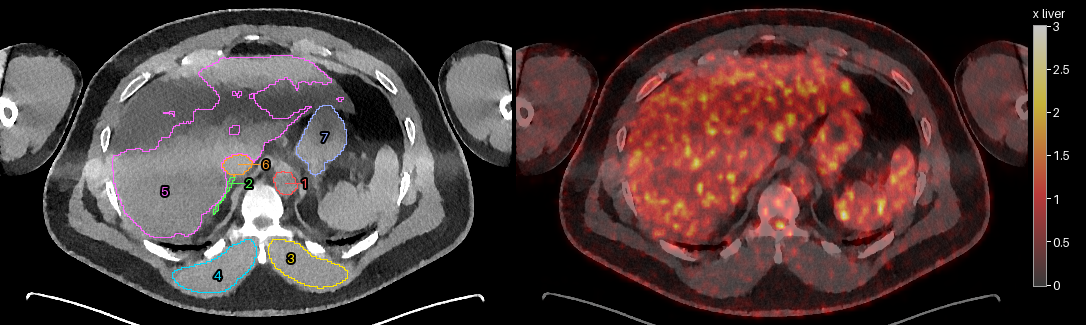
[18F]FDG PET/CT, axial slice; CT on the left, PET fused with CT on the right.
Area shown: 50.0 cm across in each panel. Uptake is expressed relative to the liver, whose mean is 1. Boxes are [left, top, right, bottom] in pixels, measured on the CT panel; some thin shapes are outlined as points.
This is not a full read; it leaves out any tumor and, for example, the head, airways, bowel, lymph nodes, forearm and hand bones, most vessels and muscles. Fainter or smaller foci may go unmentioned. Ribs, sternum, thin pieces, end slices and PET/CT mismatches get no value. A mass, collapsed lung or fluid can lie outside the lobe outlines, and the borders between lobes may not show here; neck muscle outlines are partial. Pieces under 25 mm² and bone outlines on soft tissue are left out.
The slice passes through the abdomen.
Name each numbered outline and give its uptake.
1: aorta, about 0.9 x liver
2: right adrenal
3: left paraspinal muscles, about 0.2 x liver
4: right paraspinal muscles, about 0.2 x liver
5: liver, here 1.0 times the whole liver's mean
6: IVC, about 0.8 x liver
7: stomach with its contents, about 0.9 x liver; in or next to it: up to 2.0 x liver
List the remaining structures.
Lower lobe of the left lung: [336, 238, 354, 243]
Lower lobe of the right lung: [175, 246, 198, 249]
Spleen: [319, 148, 398, 230]; about 1.1 x liver
Portal or splenic vein: [359, 175, 363, 187]
Left humerus: [500, 94, 511, 117]
Right humerus: [0, 97, 17, 125]; about 0.3 x liver
Vertebrae (parts of two levels): [232, 183, 287, 240] and [258, 246, 266, 263]; about 0.7 x liver
Right ribs: [121, 73, 150, 100] and [101, 127, 110, 151] and [106, 182, 119, 214] and [143, 239, 177, 260] and [204, 239, 225, 255]
Left ribs: [375, 70, 396, 92] and [405, 118, 414, 141] and [398, 173, 410, 205] and [343, 233, 377, 257] and [305, 241, 323, 253]